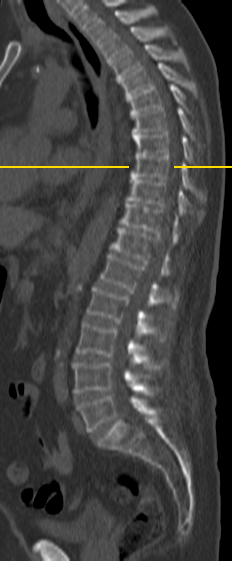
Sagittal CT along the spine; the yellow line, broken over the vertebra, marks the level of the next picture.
Level: T9.
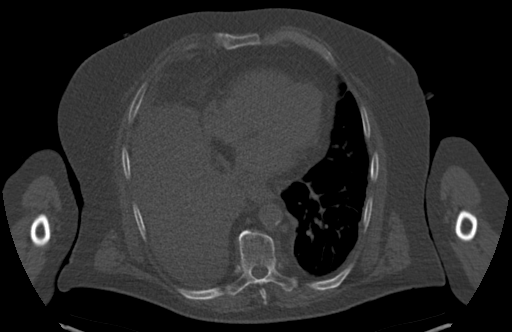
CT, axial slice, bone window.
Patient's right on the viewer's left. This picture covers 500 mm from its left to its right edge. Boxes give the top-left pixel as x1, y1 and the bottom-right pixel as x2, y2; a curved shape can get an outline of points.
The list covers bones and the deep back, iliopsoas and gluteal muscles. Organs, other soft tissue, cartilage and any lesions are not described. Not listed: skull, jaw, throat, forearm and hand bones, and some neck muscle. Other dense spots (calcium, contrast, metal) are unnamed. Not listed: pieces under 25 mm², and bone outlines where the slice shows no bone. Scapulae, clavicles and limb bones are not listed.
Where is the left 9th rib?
Outline 349,266 350,270 347,275 334,287 314,289 310,285 306,285 306,283 333,279 347,270 and x1=289 y1=277 x2=297 y2=286.
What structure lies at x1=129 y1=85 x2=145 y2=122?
Right 6th rib.
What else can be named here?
Left 8th rib: x1=363 y1=199 x2=371 y2=232
Left deep back muscles: x1=268 y1=286 x2=307 y2=304
Sternum: x1=223 y1=34 x2=260 y2=49
Right 8th rib: x1=134 y1=205 x2=145 y2=241
Right deep back muscles: x1=220 y1=288 x2=257 y2=305
Right 9th rib: x1=180 y1=284 x2=230 y2=299 and x1=235 y1=265 x2=241 y2=275
T9 vertebra: x1=229 y1=231 x2=294 y2=295
Left 5th rib: x1=324 y1=51 x2=333 y2=62
Part of T8: x1=259 y1=288 x2=264 y2=298
Right 7th rib: x1=123 y1=148 x2=130 y2=178
Left 6th rib: x1=361 y1=108 x2=370 y2=138
Left 7th rib: x1=371 y1=153 x2=377 y2=181